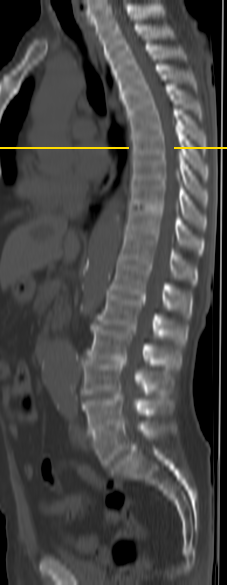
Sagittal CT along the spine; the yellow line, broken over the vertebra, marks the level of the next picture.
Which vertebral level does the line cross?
The slice is at T7.
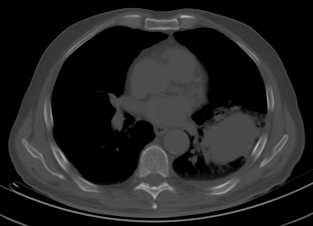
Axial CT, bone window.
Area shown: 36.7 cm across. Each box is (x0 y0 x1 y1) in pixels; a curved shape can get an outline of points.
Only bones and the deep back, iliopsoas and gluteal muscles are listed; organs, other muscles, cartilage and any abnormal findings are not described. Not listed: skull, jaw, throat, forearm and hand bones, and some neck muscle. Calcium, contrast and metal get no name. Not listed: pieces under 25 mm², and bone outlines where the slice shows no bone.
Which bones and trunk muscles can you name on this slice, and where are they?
T7 vertebra at (139 146 167 177) and (135 183 175 198). Left 4th rib at (238 43 259 64). Left 5th rib at (266 87 273 111). Left 6th rib: (251 136 266 160). Left 7th rib at (203 178 238 194). The right 4th rib is at (63 34 91 58). Right 5th rib: (44 100 52 128). Right 6th rib at (52 146 68 171). Right 7th rib: (78 179 98 192). Sternum: (144 17 179 29). The left scapula is at (260 135 287 166). The right scapula is at outline 23,139 42,155 46,166 51,171 63,177 50,172 37,157 34,157 25,147 22,141. The left deep back muscles are at (158 193 189 208). The right deep back muscles are at (119 191 150 206).